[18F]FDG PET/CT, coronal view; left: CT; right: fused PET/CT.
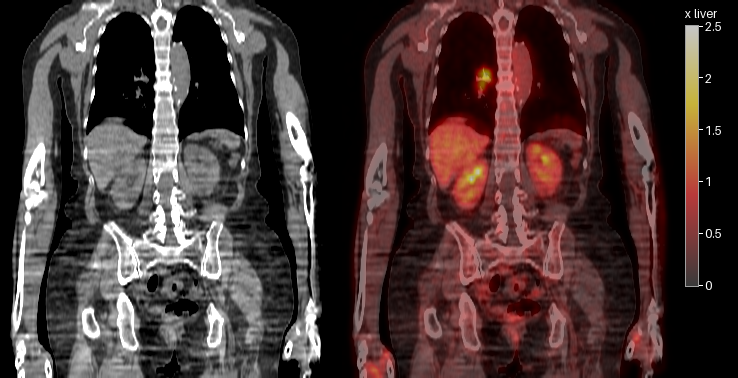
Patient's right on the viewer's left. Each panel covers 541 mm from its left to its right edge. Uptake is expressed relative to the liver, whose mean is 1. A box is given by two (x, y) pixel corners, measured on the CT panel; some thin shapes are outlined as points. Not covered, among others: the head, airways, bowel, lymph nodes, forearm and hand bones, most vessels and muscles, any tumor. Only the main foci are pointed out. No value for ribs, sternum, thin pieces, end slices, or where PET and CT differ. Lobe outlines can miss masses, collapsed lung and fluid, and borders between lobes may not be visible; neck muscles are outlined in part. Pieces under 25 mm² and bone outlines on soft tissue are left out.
The plane lies in the back part of the trunk.
On this slice:
Left kidney: (184, 144)-(218, 196); mean uptake 1.0 times the liver's
Right kidney: (110, 159)-(145, 208); mean uptake 1.3 times the liver's
Liver: (88, 119)-(145, 190); here 1.0 times the whole liver's mean
Left lower lobe: (173, 31)-(243, 140); mean uptake 0.2 times the liver's
Right lower lobe: (87, 44)-(155, 136); mean uptake 0.2 times the liver's
Right middle lobe: (96, 84)-(108, 90)
Left upper lobe: (174, 6)-(221, 40); mean uptake 0.2 times the liver's
Right upper lobe: (96, 12)-(152, 83); mean uptake 0.2 times the liver's
Spleen: (205, 128)-(239, 149); mean uptake 0.4 times the liver's
Stomach: (190, 134)-(201, 140)
Aorta: (170, 44)-(189, 105); mean uptake 0.7 times the liver's
Left deep back muscles: (163, 0)-(175, 8)
Right deep back muscles: (139, 0)-(155, 15); mean uptake 0.3 times the liver's
Left gluteus maximus: (230, 256)-(262, 315) and (251, 334)-(255, 340); mean uptake 0.2 times the liver's
Right gluteus maximus: (78, 275)-(92, 302)
Left gluteus medius: (220, 231)-(235, 271) and (224, 278)-(226, 283); mean uptake 0.3 times the liver's
Right gluteus medius: (90, 231)-(115, 290); mean uptake 0.3 times the liver's
Left psoas: (181, 172)-(191, 190)
Right psoas: (139, 166)-(150, 215)
Left ilium: (203, 222)-(222, 277); mean uptake 0.5 times the liver's
Left hip bone: (207, 303)-(223, 346); mean uptake 0.3 times the liver's
Right ilium: (104, 222)-(138, 283); mean uptake 0.5 times the liver's
Right hip bone: (116, 294)-(138, 349); mean uptake 0.4 times the liver's
Sacrum: (132, 237)-(204, 274); mean uptake 0.4 times the liver's
Right femur: (81, 309)-(99, 340)
Left humerus: (287, 112)-(310, 177); mean uptake 0.1 times the liver's
Right humerus: (24, 144)-(46, 199); mean uptake 0.1 times the liver's
Left scapula: outline (211, 0) (217, 0) (216, 3) (217, 6) (220, 6) (221, 9) (226, 9) (227, 12) (230, 12) (231, 18) (233, 19) (234, 22) (234, 30) (238, 31) (239, 34) (240, 31) (240, 33) (243, 34) (244, 40) (242, 40) (241, 43) (238, 43) (238, 41) (236, 40) (234, 33) (234, 25) (231, 24) (228, 16) (223, 15) (222, 11) (218, 11) (218, 9) (216, 8) (214, 3) (211, 2)
Right scapula: outline (110, 0) (113, 0) (113, 2) (109, 8) (102, 12) (97, 21) (93, 21) (86, 28) (85, 49) (83, 52) (80, 49) (76, 49) (76, 44) (81, 44) (84, 40) (86, 25) (98, 15) (97, 11) (93, 11) (92, 8) (84, 8) (84, 6) (88, 6) (89, 3) (95, 3) (96, 6) (105, 6)
Vertebrae (parts of 16 levels): (157, 0)-(160, 8) and (151, 9)-(170, 18) and (151, 16)-(170, 33) and (154, 34)-(169, 49) and (155, 50)-(168, 61) and (156, 62)-(168, 74) and (156, 75)-(170, 86) and (155, 87)-(171, 99) and (153, 100)-(174, 115) and (153, 116)-(177, 130) and (152, 131)-(177, 149) and (152, 150)-(177, 168) and (153, 169)-(164, 183) and (173, 169)-(177, 180) and (171, 187)-(184, 202) and (153, 191)-(158, 202) and (171, 203)-(195, 227) and (150, 206)-(163, 221) and (143, 222)-(165, 240) and (174, 222)-(197, 236); mean uptake 0.6 times the liver's
Right ribs: (106, 12)-(116, 21) and (142, 16)-(150, 24) and (98, 28)-(104, 36) and (94, 44)-(98, 55) and (92, 66)-(96, 74) and (91, 87)-(94, 102) and (84, 119)-(86, 127) and (84, 147)-(86, 158) and (89, 175)-(92, 183)
Left ribs: (204, 6)-(210, 11) and (170, 16)-(174, 24) and (215, 19)-(221, 24) and (222, 34)-(227, 43) and (228, 53)-(231, 61) and (231, 72)-(235, 86) and (240, 100)-(243, 111) and (245, 125)-(247, 140) and (241, 159)-(244, 168)
Increased uptake in or close to the right kidney lies at (127, 169)-(137, 180); peak over 2.5 x liver, where the scale ends.
Focal uptake in the right lung field, in or next to the right lower lobe, at (138, 69)-(148, 86): peak uptake 2.1 times the liver's mean.